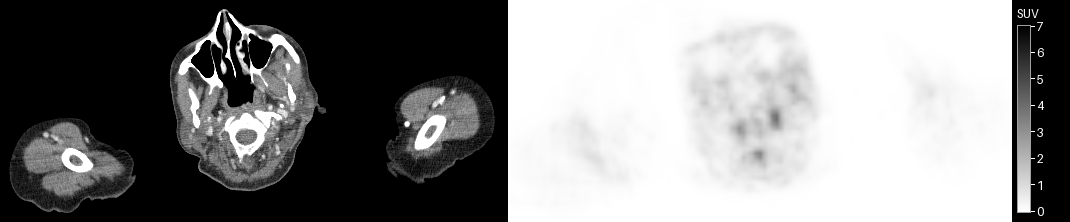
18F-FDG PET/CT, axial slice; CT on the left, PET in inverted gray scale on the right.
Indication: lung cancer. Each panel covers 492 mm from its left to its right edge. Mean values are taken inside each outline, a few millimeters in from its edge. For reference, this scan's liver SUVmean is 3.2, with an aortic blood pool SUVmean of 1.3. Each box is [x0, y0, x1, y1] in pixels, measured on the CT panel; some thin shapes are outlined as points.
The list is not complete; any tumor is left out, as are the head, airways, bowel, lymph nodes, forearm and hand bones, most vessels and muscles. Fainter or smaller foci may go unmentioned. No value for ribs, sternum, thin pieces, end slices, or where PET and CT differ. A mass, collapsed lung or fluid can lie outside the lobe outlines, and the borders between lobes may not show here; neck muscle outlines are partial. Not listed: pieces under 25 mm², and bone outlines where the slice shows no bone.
Level of the upper cervical spine.
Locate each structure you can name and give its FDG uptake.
Structures:
Left humerus: [415, 115, 445, 149]
Right humerus: [61, 148, 92, 172]; SUVmean about 0.5
Cervical vertebrae (parts of two levels): [256, 112, 281, 124] and [227, 113, 266, 155]